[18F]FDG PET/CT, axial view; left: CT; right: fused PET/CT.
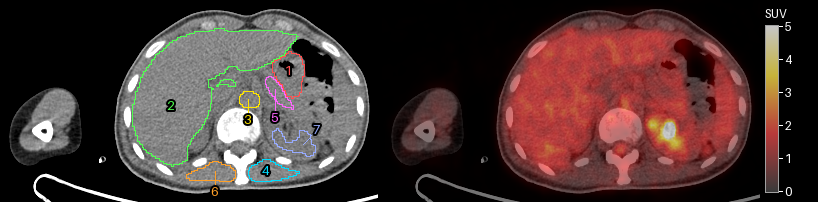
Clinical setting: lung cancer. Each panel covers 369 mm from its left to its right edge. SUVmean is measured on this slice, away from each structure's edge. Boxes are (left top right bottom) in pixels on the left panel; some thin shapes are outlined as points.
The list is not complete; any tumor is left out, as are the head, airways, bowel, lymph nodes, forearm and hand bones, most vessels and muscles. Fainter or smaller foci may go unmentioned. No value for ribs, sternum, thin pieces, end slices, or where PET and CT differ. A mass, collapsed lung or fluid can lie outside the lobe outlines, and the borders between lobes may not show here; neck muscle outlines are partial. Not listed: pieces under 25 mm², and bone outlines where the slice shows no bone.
Abdominal level.
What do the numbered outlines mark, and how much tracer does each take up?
1: stomach, SUVmean 1.3
2: liver, SUVmean 1.7
3: aorta, SUVmean 1.6
4: left deep back muscles, SUVmean 0.6
5: pancreas, SUVmean 1.2
6: right deep back muscles, SUVmean 0.6
7: left kidney, SUVmean 2.1
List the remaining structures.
Right adrenal gland: (209 105 216 116)
Right kidney: (197 133 205 143)
Spleen: (328 104 352 146); SUVmean 1.7
Inferior vena cava: (212 85 233 103); SUVmean 1.1
Right humerus: (32 121 52 142); SUVmean 0.3
Vertebrae (parts of two levels): (217 109 259 143) and (224 150 228 160) and (250 150 256 157) and (226 155 252 183); SUVmean 1.6
Right ribs: (146 40 164 55) and (129 74 138 90) and (125 107 130 124) and (134 144 142 156) and (192 159 205 166) and (157 164 171 173)
Left ribs: (322 42 338 55) and (348 70 358 83) and (357 97 362 113) and (346 136 355 150) and (320 157 333 166) and (277 157 290 163)
Increased uptake in or close to the left kidney lies at (280 122 293 139); peak above SUV 5, the top of the scale.